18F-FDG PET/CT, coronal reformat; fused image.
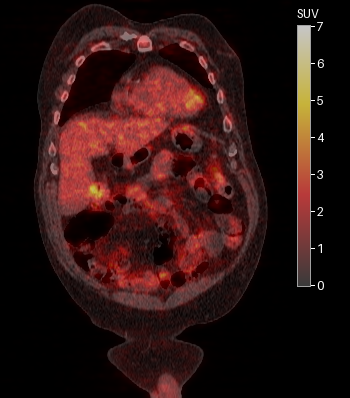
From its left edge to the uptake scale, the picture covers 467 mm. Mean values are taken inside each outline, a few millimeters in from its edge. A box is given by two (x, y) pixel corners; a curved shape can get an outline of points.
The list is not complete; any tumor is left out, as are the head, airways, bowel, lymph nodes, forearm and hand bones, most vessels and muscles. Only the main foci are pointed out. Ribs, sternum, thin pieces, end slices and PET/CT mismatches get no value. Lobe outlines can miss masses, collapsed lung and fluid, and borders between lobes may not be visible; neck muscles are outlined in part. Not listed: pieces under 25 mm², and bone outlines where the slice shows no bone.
The plane lies in the front part of the trunk.
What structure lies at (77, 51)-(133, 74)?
Right upper lobe, SUVmean about 0.3.
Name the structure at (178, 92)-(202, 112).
Myocardium, peak SUV 4.4 in this picture.
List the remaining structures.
Left ribs: (180, 41)-(193, 50) and (199, 56)-(205, 68) and (208, 73)-(213, 83) and (217, 90)-(222, 102) and (224, 116)-(230, 130)
Stomach: (171, 128)-(201, 151) and (122, 146)-(149, 168); SUVmean about 1.0
Sternum: (137, 36)-(150, 52)
Liver: (57, 116)-(169, 215); SUVmean about 2.3 outside the focus
Right atrium: (112, 86)-(129, 104); SUVmean about 1.7
Right ribs: (91, 43)-(106, 52) and (76, 56)-(83, 67) and (68, 75)-(74, 83) and (61, 92)-(67, 100) and (54, 113)-(59, 123) and (49, 143)-(55, 153)
Right ventricle: (131, 68)-(194, 117); SUVmean about 2.0
Right middle lobe: (59, 73)-(120, 125); SUVmean about 0.4
Left upper lobe: outline (171, 45) (177, 45) (180, 49) (194, 54) (197, 63) (207, 77) (207, 82) (210, 83) (210, 87) (199, 82) (187, 70) (159, 53) (159, 51); SUVmean about 0.5
A focus of increased uptake lies at the edge of the liver, at (90, 186)-(101, 196); peak SUV 5.5 in this picture.